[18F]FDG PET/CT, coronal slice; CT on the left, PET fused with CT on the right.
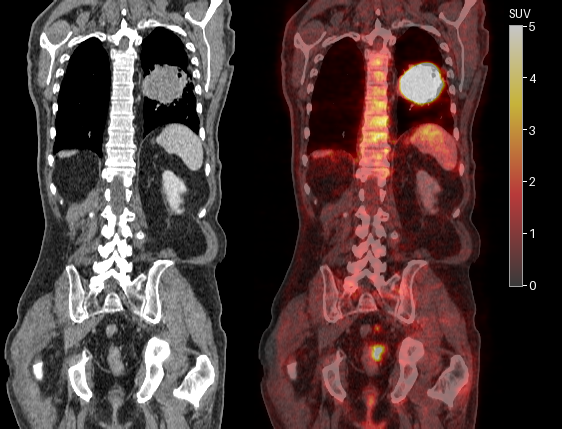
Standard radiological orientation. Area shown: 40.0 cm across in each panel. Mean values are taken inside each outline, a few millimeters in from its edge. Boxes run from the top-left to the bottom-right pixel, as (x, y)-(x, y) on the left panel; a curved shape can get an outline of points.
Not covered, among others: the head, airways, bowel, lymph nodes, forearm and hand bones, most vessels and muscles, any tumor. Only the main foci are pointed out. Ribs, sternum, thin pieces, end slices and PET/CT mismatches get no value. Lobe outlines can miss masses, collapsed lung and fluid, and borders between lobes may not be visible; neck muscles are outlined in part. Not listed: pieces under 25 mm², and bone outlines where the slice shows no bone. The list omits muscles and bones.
The plane lies in the back part of the trunk.
The left kidney is at (162, 170)-(185, 213). Liver: (59, 152)-(75, 156). Left lower lobe outline (141, 60) (143, 60) (145, 64) (154, 67) (153, 70) (151, 70) (144, 79) (144, 89) (151, 100) (154, 101) (157, 105) (164, 105) (165, 107) (176, 105) (180, 99) (187, 93) (190, 84) (193, 84) (195, 97) (195, 115) (197, 116) (197, 132) (192, 130) (189, 126) (184, 125) (183, 123) (163, 123) (162, 125) (154, 126) (143, 136) (143, 107) (144, 97) (146, 96) (146, 94) (144, 91) (144, 79): SUVmean 0.6. The right lower lobe is at (53, 49)-(108, 156), SUVmean 0.4. Left upper lobe, (140, 28)-(193, 83), SUVmean 0.3. The right upper lobe is at (68, 37)-(101, 66), SUVmean 0.5. Spleen (156, 124)-(202, 171): SUVmean 1.9.
Increased uptake in the chest, left of the midline, next to the left lower lobe and the left upper lobe covers (146, 62)-(189, 104) (peak above SUV 5, the top of the scale).
Further areas of uptake in the abdomen or pelvis: (120, 347)-(127, 359); peak above SUV 5, the top of the scale.